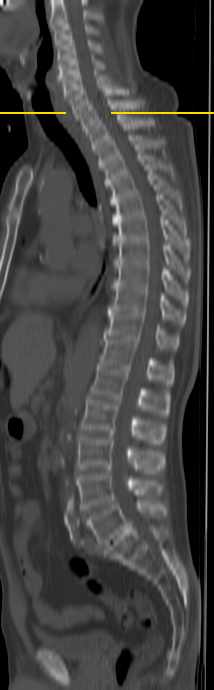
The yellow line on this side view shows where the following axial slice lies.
Level: T1.
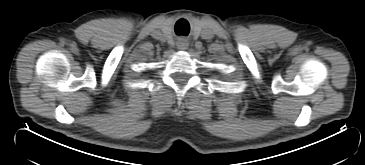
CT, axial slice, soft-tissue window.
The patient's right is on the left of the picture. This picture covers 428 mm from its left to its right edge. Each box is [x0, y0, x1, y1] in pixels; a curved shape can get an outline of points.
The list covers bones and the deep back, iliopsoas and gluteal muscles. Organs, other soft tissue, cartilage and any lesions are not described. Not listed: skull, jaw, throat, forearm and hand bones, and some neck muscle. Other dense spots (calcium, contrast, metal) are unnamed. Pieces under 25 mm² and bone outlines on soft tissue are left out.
| Structure | Location |
|---|---|
| part of C7 | [174, 51, 187, 57] |
| T1 vertebra | [161, 57, 195, 80] |
| part of T2 | [189, 77, 210, 94] and [149, 81, 160, 90] |
| left 1st rib | [194, 60, 233, 72] |
| left 2nd rib | [205, 78, 243, 92] |
| right 1st rib | [132, 61, 168, 71] |
| right 2nd rib | [131, 81, 150, 87] |
| left clavicle | [240, 46, 259, 79] |
| right clavicle | [101, 47, 121, 85] |
| left humerus | [297, 58, 327, 89] |
| right humerus | [36, 50, 71, 89] |
| left scapula | [272, 76, 314, 95] and [296, 105, 311, 125] |
| right scapula | [56, 66, 96, 91] and [54, 106, 72, 122] |
| left deep back muscles | [185, 91, 210, 116] |
| right deep back muscles | [151, 87, 173, 111] |